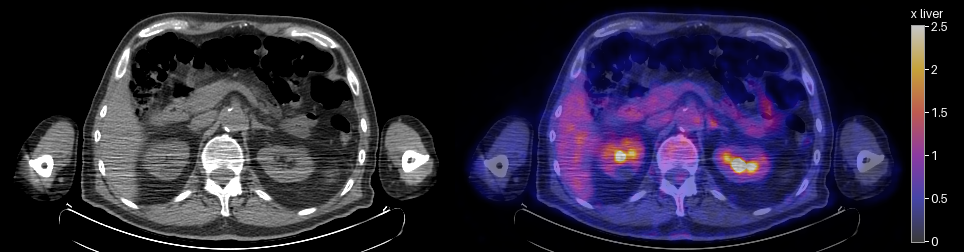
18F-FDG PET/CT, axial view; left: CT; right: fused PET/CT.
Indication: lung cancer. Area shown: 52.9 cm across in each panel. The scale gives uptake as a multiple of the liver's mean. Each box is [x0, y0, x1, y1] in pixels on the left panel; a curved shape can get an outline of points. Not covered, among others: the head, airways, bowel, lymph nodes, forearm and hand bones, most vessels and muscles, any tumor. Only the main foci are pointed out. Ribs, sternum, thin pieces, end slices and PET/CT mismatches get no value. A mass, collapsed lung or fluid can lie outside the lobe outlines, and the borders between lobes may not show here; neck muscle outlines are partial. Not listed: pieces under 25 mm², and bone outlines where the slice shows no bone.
The slice passes through the abdomen.
Left adrenal gland at [252, 117, 271, 129]. Right adrenal gland at [188, 125, 198, 133]. Left kidney, [257, 146, 312, 182], mean uptake 1.3 times the liver's. The right kidney is at [144, 140, 188, 179], mean uptake 1.3 times the liver's. Liver [101, 70, 143, 197]: mean uptake on this slice 1.0 times the whole liver's mean. The pancreas is at [188, 79, 237, 111] and [254, 102, 267, 112] and [252, 88, 258, 95], mean uptake 0.9 times the liver's. Aorta [220, 108, 246, 130]: mean uptake 0.9 times the liver's. The inferior vena cava is at [190, 110, 216, 128], mean uptake 0.8 times the liver's. Portal and splenic vein at outline 231,83 244,85 252,93 256,101 252,104 237,89 230,89 221,97 221,92 217,89. Left deep back muscles [231, 194, 289, 224]: mean uptake 0.3 times the liver's. Right deep back muscles [152, 196, 218, 223]: mean uptake 0.4 times the liver's. Left humerus, [402, 150, 428, 172], mean uptake 0.2 times the liver's. The right humerus is at [29, 155, 52, 176], mean uptake 0.1 times the liver's. The vertebrae (parts of two levels) are at [202, 135, 242, 174] and [231, 176, 241, 193] and [205, 179, 212, 189] and [210, 183, 235, 215], mean uptake 1.0 times the liver's. Right ribs: [116, 60, 124, 77] and [101, 106, 105, 116] and [95, 130, 99, 141] and [99, 160, 103, 174] and [174, 192, 189, 201] and [121, 198, 136, 207]. The left ribs are at [348, 70, 358, 94] and [361, 119, 366, 130] and [359, 150, 364, 163] and [342, 180, 352, 194] and [256, 190, 270, 199] and [299, 208, 315, 214].
Increased uptake in or close to the left kidney lies at [270, 156, 302, 172]; peak above 2.5 times the liver's mean, the top of the scale. Increased uptake in or close to the right kidney lies at [160, 150, 171, 161] and [174, 151, 179, 156]; brightest of these: peak above 2.5 times the liver's mean, the top of the scale.